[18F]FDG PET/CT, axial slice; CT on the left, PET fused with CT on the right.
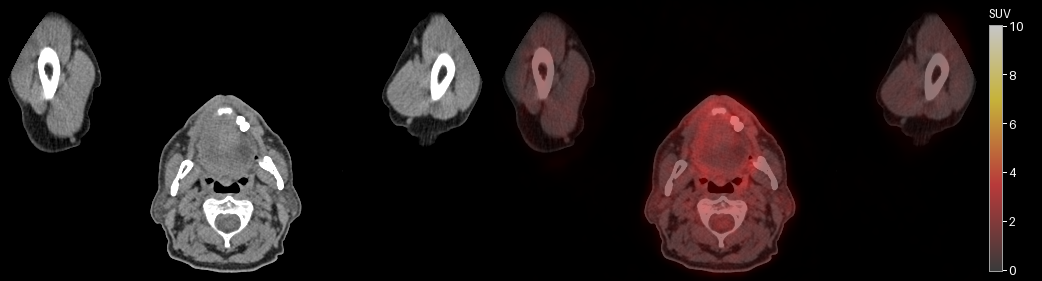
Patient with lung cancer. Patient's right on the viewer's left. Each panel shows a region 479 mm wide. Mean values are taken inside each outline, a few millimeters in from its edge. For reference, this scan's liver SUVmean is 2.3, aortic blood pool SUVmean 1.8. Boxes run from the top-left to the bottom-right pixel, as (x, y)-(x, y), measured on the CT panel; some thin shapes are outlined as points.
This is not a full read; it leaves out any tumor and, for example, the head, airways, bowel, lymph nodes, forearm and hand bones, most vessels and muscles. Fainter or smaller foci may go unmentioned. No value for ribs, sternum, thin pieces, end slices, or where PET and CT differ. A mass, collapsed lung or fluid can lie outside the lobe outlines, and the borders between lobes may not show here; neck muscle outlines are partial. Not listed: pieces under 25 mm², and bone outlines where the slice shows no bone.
Level of the upper cervical spine.
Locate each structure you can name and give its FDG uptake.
Left humerus (430, 52)-(454, 100): SUVmean about 0.8. Right humerus, (39, 47)-(59, 99), SUVmean about 1.2. Cervical vertebra, (204, 197)-(252, 229) and (220, 233)-(234, 247), SUVmean about 2.0.
Focal uptake at the level of the upper neck, over 4 cm in front of the spine, near the midline, at (228, 113)-(242, 122): peak SUV 3.4 in this picture.